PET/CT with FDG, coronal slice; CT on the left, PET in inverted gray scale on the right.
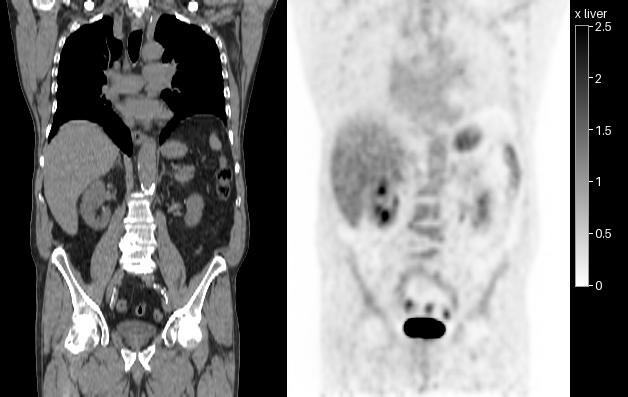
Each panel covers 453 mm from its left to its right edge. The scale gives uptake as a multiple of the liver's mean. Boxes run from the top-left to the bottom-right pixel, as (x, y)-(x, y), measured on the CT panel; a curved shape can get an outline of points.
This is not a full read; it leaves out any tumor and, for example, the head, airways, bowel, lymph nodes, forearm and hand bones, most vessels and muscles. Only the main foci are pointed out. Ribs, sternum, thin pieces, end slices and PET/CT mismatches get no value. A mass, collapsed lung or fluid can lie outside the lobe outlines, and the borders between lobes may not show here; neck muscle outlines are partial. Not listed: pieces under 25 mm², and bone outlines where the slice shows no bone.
The plane lies in the middle of the trunk.
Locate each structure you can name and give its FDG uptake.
Left adrenal at (161, 163)-(171, 177). Right adrenal: (114, 153)-(121, 168). The bladder is at (117, 322)-(154, 340), peak above the display maximum of 2.5 x liver. The left kidney is at (185, 194)-(203, 227), about 1.2 x liver. The right kidney is at (80, 181)-(110, 227), about 1.5 x liver. Liver, (43, 122)-(118, 233), here 1.1 times the whole liver's mean. The lower lobe of the left lung is at outline (185, 109) (223, 109) (225, 121) (215, 112) (193, 112) (192, 115) (186, 115) (185, 118) (178, 121) (171, 133) (168, 134) (168, 137) (160, 143) (160, 134) (163, 128) (172, 121) (175, 113) (184, 113). Lower lobe of the right lung, outline (106, 109) (111, 109) (111, 112) (115, 113) (121, 124) (129, 131) (132, 147) (130, 155) (121, 146) (118, 146) (112, 137) (109, 137) (106, 128) (99, 124) (98, 121) (89, 121) (88, 118) (72, 118) (72, 116) (80, 116) (81, 113) (105, 113) and outline (54, 119) (69, 119) (69, 121) (62, 121) (61, 124) (59, 124) (58, 127) (55, 128) (55, 133) (53, 134) (53, 137) (49, 137), about 0.4 x liver. Middle lobe of the right lung (54, 91)-(110, 118): about 0.4 x liver. Upper lobe of the left lung, (155, 16)-(224, 112), about 0.3 x liver. Upper lobe of the right lung (58, 16)-(121, 99): about 0.3 x liver. Pancreas (175, 166)-(195, 183): about 0.7 x liver. The spleen is at (210, 134)-(221, 149). The stomach with its contents is at (161, 141)-(187, 158), about 1.0 x liver. Heart muscle: (160, 109)-(169, 121). Left atrium (120, 94)-(160, 121): about 0.8 x liver. Aorta, (137, 138)-(155, 190) and (142, 44)-(162, 58), about 0.8 x liver. Left iliac artery: (153, 284)-(168, 302). The right iliac artery is at (111, 297)-(114, 305). Left iliac vein: (141, 272)-(154, 283). Left external iliac vein at (163, 300)-(171, 312). The right iliac vein is at (106, 269)-(122, 302), about 0.9 x liver. The IVC is at (125, 119)-(132, 127). The portal or splenic vein is at (172, 166)-(179, 168). The pulmonary artery is at (111, 66)-(163, 93), about 0.8 x liver. The left gluteus medius is at (215, 275)-(230, 327), about 0.2 x liver. Right gluteus medius, (43, 266)-(61, 340), about 0.3 x liver. The left gluteus minimus is at (205, 281)-(218, 333), about 0.2 x liver. Right gluteus minimus (59, 278)-(71, 327): about 0.3 x liver. The left iliopsoas muscle is at outline (158, 213) (162, 216) (168, 240) (181, 259) (185, 284) (189, 284) (192, 278) (198, 275) (204, 266) (209, 263) (209, 268) (203, 280) (195, 288) (182, 308) (173, 308) (166, 281) (159, 268) and (195, 341)-(209, 368), about 0.3 x liver. The right iliopsoas muscle is at outline (115, 209) (121, 209) (122, 213) (117, 255) (108, 283) (105, 284) (98, 302) (93, 302) (84, 293) (74, 277) (72, 266) (83, 281) (92, 280) (92, 259) and (71, 359)-(80, 374), about 0.4 x liver. Left iliac bone and acetabulum outline (216, 256) (221, 256) (225, 268) (223, 271) (218, 271) (209, 281) (200, 309) (200, 321) (197, 321) (196, 324) (193, 324) (192, 321) (190, 324) (186, 324) (176, 340) (167, 346) (162, 340) (162, 334) (167, 322) (177, 312) (177, 309) (183, 309) (184, 306) (188, 305) (191, 297) (194, 296) (195, 291) (198, 290) (206, 277): about 0.6 x liver. Left pubis (139, 344)-(154, 368): about 0.4 x liver. Right iliac bone and acetabulum outline (57, 247) (61, 247) (64, 250) (69, 271) (77, 281) (78, 287) (92, 303) (95, 303) (104, 319) (108, 331) (108, 343) (105, 346) (101, 343) (102, 334) (100, 330) (95, 330) (94, 327) (87, 327) (86, 324) (76, 324) (73, 321) (74, 306) (70, 288) (62, 272) (52, 262) (52, 253): about 0.7 x liver. The right pubis is at (121, 350)-(135, 371), about 0.7 x liver. Left clavicle at (188, 3)-(196, 12). Right clavicle: (85, 3)-(92, 8). Left femur, (177, 322)-(201, 346), about 0.1 x liver. Right femur, (65, 322)-(98, 355), about 0.2 x liver. The right humerus is at (34, 0)-(53, 8), about 0.2 x liver. Vertebrae (parts of 7 levels) (128, 0)-(148, 8) and (133, 6)-(143, 15) and (133, 194)-(142, 196) and (125, 200)-(152, 221) and (122, 225)-(154, 243) and (120, 244)-(153, 265) and (125, 263)-(141, 271): about 1.0 x liver. The right ribs are at (90, 16)-(101, 21) and (70, 25)-(78, 30) and (59, 38)-(64, 46) and (54, 53)-(58, 62) and (52, 69)-(56, 77) and (52, 84)-(56, 93) and (52, 103)-(55, 112) and (46, 125)-(50, 137) and (40, 156)-(42, 168) and (39, 194)-(42, 202). Left ribs: (176, 13)-(189, 24) and (202, 25)-(209, 33) and (216, 38)-(220, 46) and (221, 53)-(226, 62) and (222, 72)-(227, 77) and (224, 88)-(228, 96) and (226, 106)-(230, 118) and (229, 131)-(232, 143) and (235, 163)-(239, 171) and (236, 197)-(239, 205).
On PET there is increased uptake at (91, 188)-(97, 193) and (94, 209)-(101, 221), in or next to the right kidney (brightest of these: peak above the display maximum of 2.5 x liver).